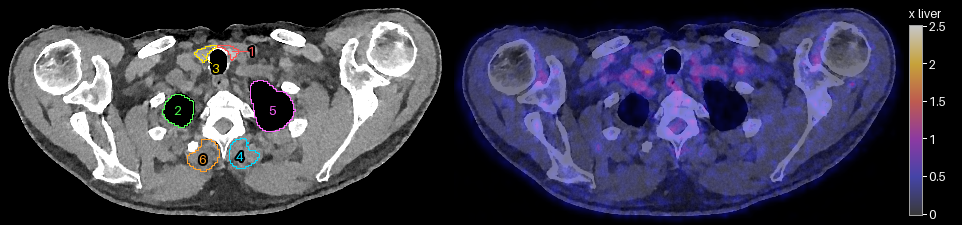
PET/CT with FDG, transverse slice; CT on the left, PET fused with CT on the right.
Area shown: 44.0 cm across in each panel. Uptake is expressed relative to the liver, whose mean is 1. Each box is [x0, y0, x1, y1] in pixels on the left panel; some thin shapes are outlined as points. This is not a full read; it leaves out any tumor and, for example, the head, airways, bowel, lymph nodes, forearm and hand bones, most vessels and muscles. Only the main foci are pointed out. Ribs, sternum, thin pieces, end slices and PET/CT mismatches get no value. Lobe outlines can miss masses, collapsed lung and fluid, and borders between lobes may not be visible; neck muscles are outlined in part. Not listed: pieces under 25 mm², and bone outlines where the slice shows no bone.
Level of the thoracic inlet.
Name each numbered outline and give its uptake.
1: left thyroid lobe
2: right upper lobe, mean uptake 0.2 times the liver's
3: right thyroid lobe
4: left deep back muscles, mean uptake 0.3 times the liver's
5: left upper lobe, mean uptake 0.2 times the liver's
6: right deep back muscles, mean uptake 0.3 times the liver's
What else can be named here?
Left clavicle: [267, 28, 304, 45]; mean uptake 0.4 times the liver's
Right clavicle: [139, 35, 178, 56]; mean uptake 0.4 times the liver's
Left humerus: [366, 22, 416, 77]; mean uptake 0.1 times the liver's
Right humerus: [33, 38, 81, 94]; mean uptake 0.1 times the liver's
Left scapula: outline 351,37 358,38 353,54 356,64 369,63 390,80 390,84 376,91 378,107 359,126 347,148 336,158 327,180 320,180 323,167 348,139 354,127 354,98 342,82 340,67 343,45; mean uptake 0.4 times the liver's
Right scapula: outline 95,52 107,61 110,77 109,102 101,111 101,119 114,144 114,156 124,169 137,175 138,185 135,182 118,185 98,176 102,167 92,146 70,122 70,117 78,109 74,103 62,102 62,97 81,80 95,79 96,68 92,60; mean uptake 0.4 times the liver's
Vertebrae (parts of three levels): [207, 90, 242, 108] and [203, 107, 245, 157] and [187, 141, 197, 151]; mean uptake 0.6 times the liver's
Right ribs: [150, 93, 165, 106] and [149, 127, 165, 138]
Left ribs: [281, 82, 299, 92] and [242, 103, 252, 116] and [289, 119, 306, 137]